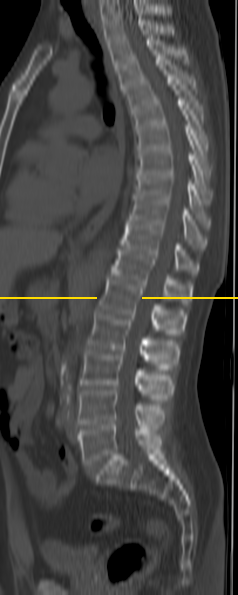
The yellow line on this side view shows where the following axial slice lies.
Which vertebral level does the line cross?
The slice is at L1.
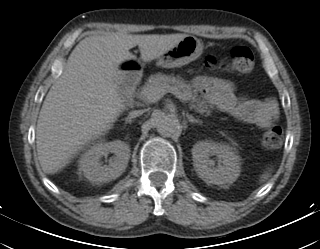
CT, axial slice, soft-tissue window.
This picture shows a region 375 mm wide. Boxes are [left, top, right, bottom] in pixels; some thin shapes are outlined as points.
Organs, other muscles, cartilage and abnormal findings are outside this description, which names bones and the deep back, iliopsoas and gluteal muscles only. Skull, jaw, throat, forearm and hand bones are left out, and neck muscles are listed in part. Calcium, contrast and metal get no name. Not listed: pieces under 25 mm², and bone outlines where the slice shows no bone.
Structures:
- Part of T12: [145, 187, 170, 214]
- L1 vertebra: [138, 138, 176, 195]
- Left 9th rib: [282, 92, 289, 106]
- Left 10th rib: [285, 135, 292, 149]
- Left 11th rib: [257, 184, 271, 196]
- Left 12th rib: [192, 194, 205, 201]
- Right 9th rib: [35, 88, 42, 101]
- Right 10th rib: [28, 127, 33, 142]
- Right 11th rib: [43, 179, 57, 192]
- Right 12th rib: [100, 195, 116, 201]
- Left deep back muscles: [166, 193, 231, 225]
- Right deep back muscles: [81, 196, 149, 225]